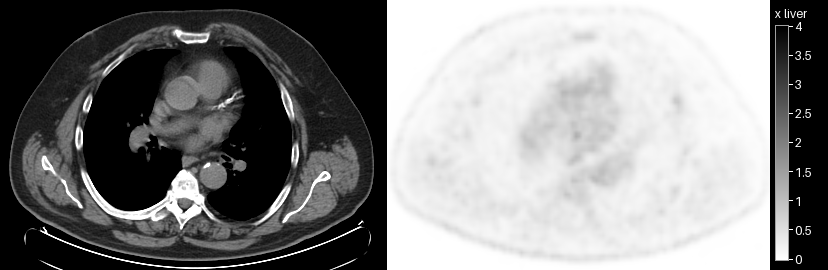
18F-FDG PET/CT, axial slice; CT on the left, PET in inverted gray scale on the right.
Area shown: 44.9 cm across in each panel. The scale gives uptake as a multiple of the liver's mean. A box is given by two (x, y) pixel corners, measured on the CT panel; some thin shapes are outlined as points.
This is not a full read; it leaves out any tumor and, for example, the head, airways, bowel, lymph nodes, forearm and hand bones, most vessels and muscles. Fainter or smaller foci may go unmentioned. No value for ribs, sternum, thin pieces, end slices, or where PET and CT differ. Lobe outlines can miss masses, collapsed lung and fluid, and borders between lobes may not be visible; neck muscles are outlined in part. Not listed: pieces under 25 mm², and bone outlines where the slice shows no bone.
The slice passes through the chest.
On this slice:
- Left lower lobe: (209, 161)-(288, 220); mean uptake 0.2 times the liver's
- Right lower lobe: (83, 130)-(180, 210); mean uptake 0.3 times the liver's
- Right middle lobe: (84, 69)-(155, 138); mean uptake 0.2 times the liver's
- Left upper lobe: (224, 47)-(291, 165); mean uptake 0.3 times the liver's
- Right upper lobe: (115, 50)-(174, 91); mean uptake 0.2 times the liver's
- Left atrium: (190, 138)-(194, 142)
- Aorta: (165, 79)-(196, 110) and (200, 162)-(226, 188); mean uptake 0.9 times the liver's
- Junction of the right ventricular outflow tract and the main pulmonary artery: (190, 60)-(228, 101); mean uptake 0.7 times the liver's
- Pulmonary artery: (237, 161)-(245, 169) and (147, 129)-(155, 134) and (163, 126)-(174, 130)
- Left deep back muscles: (186, 219)-(223, 237); mean uptake 0.3 times the liver's
- Right deep back muscles: (143, 216)-(177, 235); mean uptake 0.4 times the liver's
- Left scapula: outline (323, 171) (327, 172) (329, 177) (325, 180) (318, 181) (314, 185) (304, 205) (283, 221) (287, 214) (295, 211) (302, 205) (310, 192) (313, 182)
- Right scapula: outline (44, 156) (56, 174) (64, 180) (68, 191) (81, 206) (67, 193) (64, 184) (50, 170) (42, 166) (42, 157)
- Sternum: (179, 32)-(208, 43)
- Vertebrae (parts of two levels): (172, 172)-(199, 201) and (167, 201)-(181, 212) and (186, 206)-(198, 212) and (169, 208)-(199, 227) and (152, 211)-(165, 220)
- Right ribs: (103, 56)-(121, 75) and (83, 95)-(91, 113) and (75, 127)-(82, 149) and outline (82, 172) (87, 175) (101, 198) (120, 211) (135, 212) (150, 208) (164, 199) (169, 191) (171, 197) (165, 206) (150, 216) (140, 219) (116, 216) (105, 211) (95, 200) (86, 186)
- Left ribs: (281, 90)-(293, 119) and (291, 145)-(298, 166) and outline (287, 186) (289, 187) (288, 192) (280, 205) (266, 219) (255, 224) (269, 210) and (199, 200)-(219, 222)